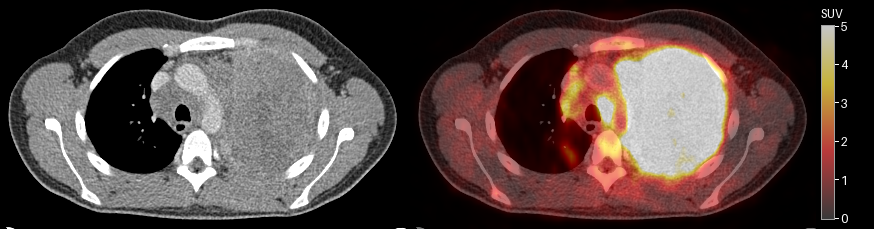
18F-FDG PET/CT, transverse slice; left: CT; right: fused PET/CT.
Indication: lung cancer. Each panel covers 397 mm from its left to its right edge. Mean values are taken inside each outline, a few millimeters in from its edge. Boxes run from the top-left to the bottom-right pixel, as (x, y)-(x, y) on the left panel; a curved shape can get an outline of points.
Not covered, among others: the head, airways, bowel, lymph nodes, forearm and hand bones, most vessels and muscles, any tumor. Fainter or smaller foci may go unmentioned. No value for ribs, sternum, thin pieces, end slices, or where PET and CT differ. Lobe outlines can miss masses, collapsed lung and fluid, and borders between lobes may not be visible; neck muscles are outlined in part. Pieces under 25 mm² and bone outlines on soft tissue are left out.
Chest.
| Structure | Location | Uptake |
|---|---|---|
| right upper lobe | (86, 49)-(181, 171) | SUVmean 0.5 |
| aorta | (175, 65)-(222, 131) | SUVmean 1.4 |
| left deep back muscles | (202, 179)-(238, 202) | SUVmean 1.6 |
| right deep back muscles | (155, 177)-(191, 202) | SUVmean 1.1 |
| left scapula | outline (344, 128) (353, 131) (352, 137) (339, 144) (328, 168) (310, 187) (307, 202) (292, 207) (331, 160) (339, 133) | - |
| right scapula | outline (49, 118) (58, 122) (64, 151) (83, 184) (98, 202) (83, 197) (81, 183) (62, 152) (57, 133) (45, 124) | - |
| sternum | (180, 35)-(233, 50) | - |
| vertebra | (183, 131)-(210, 164) and outline (182, 166) (194, 174) (204, 172) (206, 168) (213, 169) (215, 173) (208, 176) (195, 190) (194, 185) (185, 175) (177, 171) | SUVmean 2.8 |
| right ribs | (91, 58)-(116, 90) and (77, 114)-(84, 139) and (89, 154)-(110, 173) | - |
| left ribs | (296, 55)-(316, 81) and (319, 111)-(327, 139) and (286, 155)-(311, 178) | - |
Increased uptake in the chest, left of the midline, next to the aorta covers (204, 45)-(317, 179) (peak above SUV 5, the top of the scale). A focus of increased uptake lies in the chest, near the midline, next to the aorta and the spine, at (184, 95)-(204, 130); peak above SUV 5, the top of the scale. A focus of increased uptake lies in the chest, right of the midline, next to the right upper lobe, at (151, 80)-(172, 117); peak SUV 4.1 in this picture.